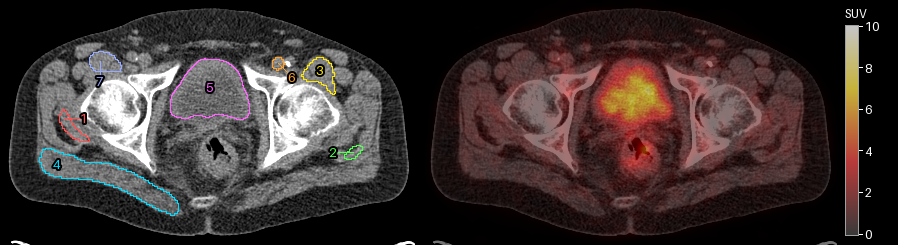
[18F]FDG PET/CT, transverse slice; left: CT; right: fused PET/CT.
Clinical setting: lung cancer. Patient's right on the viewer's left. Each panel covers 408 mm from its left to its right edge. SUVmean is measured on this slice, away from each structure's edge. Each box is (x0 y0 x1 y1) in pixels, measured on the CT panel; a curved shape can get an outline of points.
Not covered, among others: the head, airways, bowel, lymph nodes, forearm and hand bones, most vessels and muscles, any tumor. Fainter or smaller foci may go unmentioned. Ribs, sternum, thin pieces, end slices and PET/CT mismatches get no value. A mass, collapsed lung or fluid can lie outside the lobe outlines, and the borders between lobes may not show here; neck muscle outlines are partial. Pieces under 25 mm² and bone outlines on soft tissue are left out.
Pelvic level.
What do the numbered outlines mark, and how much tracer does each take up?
1: right gluteus minimus
2: left gluteus medius
3: left iliopsoas, SUVmean 0.8
4: right gluteus maximus, SUVmean 0.7
5: urinary bladder, peak SUV 8.2 in this picture
6: left femoral vein
7: right iliopsoas, SUVmean 0.8
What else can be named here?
Left femoral artery: (284 55 295 65)
Right femoral artery: (127 51 137 61)
Right femoral vein: (138 54 151 67)
Left gluteus maximus: outline 364,155 372,155 377,162 374,173 368,178 316,185 257,207 241,208 236,204 247,189 266,180 337,165; SUVmean 0.7
Right gluteus medius: (38 92 69 148); SUVmean 0.9
Left gluteus minimus: (343 125 348 133)
Left hip bone around the acetabulum: outline 242,65 259,74 294,80 288,93 275,97 274,113 278,112 283,124 305,139 306,144 284,154 268,167 261,168 270,148 267,100 247,81; SUVmean 1.5
Right hip bone around the acetabulum: outline 178,63 172,81 152,100 145,137 146,153 151,160 151,167 147,167 134,154 110,144 104,135 128,128 135,121 138,109 142,110 144,99 140,93 136,96 127,84 129,75 160,74; SUVmean 1.5
Coccyx or lowest sacrum: (193 196 215 205)
Left femur: (278 84 340 138); SUVmean 0.7
Right femur: (80 79 139 134); SUVmean 0.7